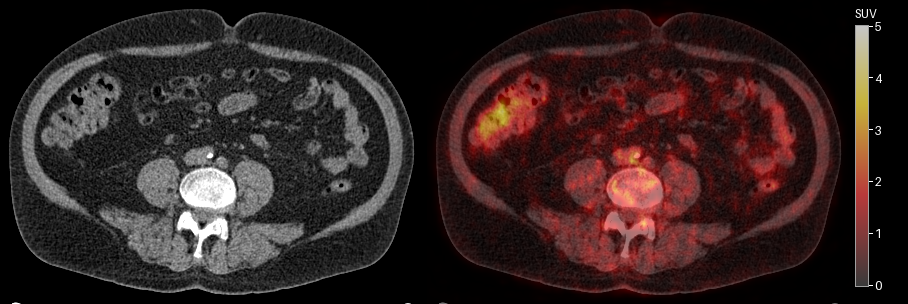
18F-FDG PET/CT, transverse slice; left: CT; right: fused PET/CT.
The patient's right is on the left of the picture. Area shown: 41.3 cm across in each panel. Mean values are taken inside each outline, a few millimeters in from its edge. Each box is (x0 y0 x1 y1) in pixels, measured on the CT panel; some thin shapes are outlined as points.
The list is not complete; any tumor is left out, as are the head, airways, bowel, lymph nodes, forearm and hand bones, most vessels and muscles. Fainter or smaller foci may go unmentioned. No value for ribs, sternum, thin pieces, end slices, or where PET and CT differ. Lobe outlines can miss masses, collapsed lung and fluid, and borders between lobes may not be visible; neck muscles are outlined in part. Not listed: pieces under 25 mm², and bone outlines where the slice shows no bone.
The slice passes through the abdomen.
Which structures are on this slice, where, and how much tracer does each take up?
Left common iliac artery at (217 156 227 167). Right common iliac artery: (201 145 213 157). The right common iliac vein is at (186 151 196 163). Inferior vena cava at (195 151 200 161). Left deep back muscles (208 228 273 272): SUVmean about 0.9. Right deep back muscles, (131 222 191 267), SUVmean about 1.0. The left psoas is at (235 161 271 213), SUVmean about 1.1. The right psoas is at (141 159 177 206), SUVmean about 1.1. Vertebrae (parts of two levels), (180 168 234 207) and (177 211 190 229) and outline 188,218 196,224 198,231 204,230 212,222 217,222 222,231 222,237 220,232 209,234 202,239 199,257 194,255 198,235 191,229 183,227 183,222 and (217 219 227 238), SUVmean about 1.8.